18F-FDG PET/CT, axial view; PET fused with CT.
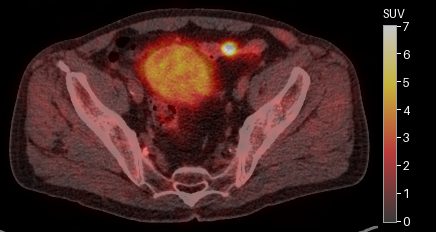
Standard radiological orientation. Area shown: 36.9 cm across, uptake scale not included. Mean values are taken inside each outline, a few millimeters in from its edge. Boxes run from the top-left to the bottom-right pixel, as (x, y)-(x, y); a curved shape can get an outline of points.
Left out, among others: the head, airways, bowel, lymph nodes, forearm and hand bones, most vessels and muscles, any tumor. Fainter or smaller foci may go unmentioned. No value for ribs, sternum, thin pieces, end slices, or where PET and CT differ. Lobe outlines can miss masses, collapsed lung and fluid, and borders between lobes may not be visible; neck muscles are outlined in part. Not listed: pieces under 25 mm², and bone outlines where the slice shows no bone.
Pelvic level.
[{"structure": "urinary bladder", "location": "(151, 51)-(186, 72)", "uptake": "peak SUV 4.8 in this picture"}, {"structure": "left iliac artery", "location": "(239, 76)-(247, 87)"}, {"structure": "right iliac artery", "location": "(127, 80)-(135, 93)"}, {"structure": "left iliac vein", "location": "(233, 83)-(244, 99)"}, {"structure": "right iliac vein", "location": "(133, 85)-(143, 101)"}, {"structure": "left deep back muscles", "location": "(208, 197)-(221, 204)"}, {"structure": "right deep back muscles", "location": "(161, 196)-(181, 206)"}, {"structure": "left gluteus maximus", "location": "(238, 154)-(344, 201)", "uptake": "SUVmean 0.6"}, {"structure": "right gluteus maximus", "location": "outline (31, 148) (68, 164) (95, 168) (127, 180) (143, 193) (147, 204) (136, 206) (92, 190) (54, 183) (31, 166) (28, 156)", "uptake": "SUVmean 0.7"}, {"structure": "left gluteus medius", "location": "(268, 70)-(347, 161)", "uptake": "SUVmean 0.9"}, {"structure": "right gluteus medius", "location": "outline (34, 80) (44, 83) (50, 106) (61, 121) (107, 154) (112, 160) (109, 164) (85, 163) (58, 146) (41, 146) (31, 138) (28, 105)", "uptake": "SUVmean 0.8"}, {"structure": "left gluteus minimus", "location": "outline (321, 68) (331, 71) (331, 76) (320, 101) (294, 132) (282, 136) (284, 128) (304, 106) (313, 74)", "uptake": "SUVmean 0.9"}, {"structure": "right gluteus minimus", "location": "outline (50, 71) (60, 77) (70, 104) (97, 136) (97, 141) (65, 118) (48, 87) (47, 74)", "uptake": "SUVmean 0.9"}, {"structure": "left iliopsoas", "location": "(248, 48)-(309, 106)", "uptake": "SUVmean 0.8"}, {"structure": "right iliopsoas", "location": "(67, 56)-(126, 110)", "uptake": "SUVmean 0.8"}, {"structure": "left ilium", "location": "outline (296, 67) (309, 77) (300, 109) (258, 157) (254, 169) (242, 183) (241, 131) (245, 120) (281, 92)", "uptake": "SUVmean 1.2"}, {"structure": "right ilium", "location": "outline (59, 62) (63, 62) (70, 73) (80, 73) (95, 96) (117, 113) (134, 133) (137, 178) (131, 179) (127, 175) (101, 137) (79, 115) (71, 101) (67, 73) (58, 66)", "uptake": "SUVmean 1.3"}, {"structure": "sacrum", "location": "outline (239, 143) (240, 184) (231, 186) (227, 195) (207, 193) (190, 206) (177, 193) (153, 196) (155, 193) (142, 183) (138, 147) (141, 153) (146, 153) (144, 156) (152, 167) (170, 179) (176, 170) (184, 167) (201, 168) (211, 177) (218, 176) (230, 166)", "uptake": "SUVmean 0.9"}]
On PET there is increased uptake at (149, 67)-(159, 78), (159, 59)-(166, 71) and (170, 48)-(194, 75), in or next to the urinary bladder (highest among them: peak SUV 4.8 in this picture).
Further areas of uptake in the abdomen or pelvis: (221, 42)-(236, 56) and (196, 64)-(205, 89); brightest of these: peak above SUV 7, the top of the scale.